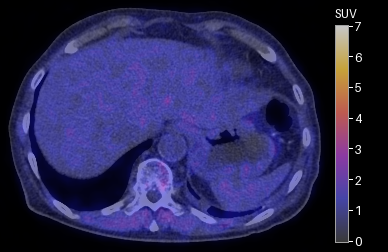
[18F]FDG PET/CT, transverse slice; fused image.
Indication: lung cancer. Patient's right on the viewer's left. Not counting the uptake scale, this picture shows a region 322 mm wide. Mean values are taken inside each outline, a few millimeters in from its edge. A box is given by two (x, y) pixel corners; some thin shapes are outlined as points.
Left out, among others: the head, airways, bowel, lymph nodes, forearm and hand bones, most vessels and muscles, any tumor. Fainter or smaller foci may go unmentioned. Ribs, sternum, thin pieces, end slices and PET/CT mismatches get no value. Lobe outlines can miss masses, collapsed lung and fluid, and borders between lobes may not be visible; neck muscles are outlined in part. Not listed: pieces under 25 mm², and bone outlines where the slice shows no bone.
Lower chest and upper abdomen.
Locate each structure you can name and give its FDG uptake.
On this slice:
Liver: (33, 37)-(263, 178); mean SUV 1.3
Lower lobe of the left lung: (208, 208)-(232, 216)
Lower lobe of the right lung: outline (31, 117) (32, 117) (32, 119) (30, 120) (30, 132) (32, 133) (32, 138) (34, 139) (35, 147) (37, 148) (38, 153) (40, 154) (40, 158) (43, 160) (44, 164) (51, 171) (54, 171) (59, 176) (66, 177) (67, 179) (71, 180) (92, 180) (93, 179) (97, 179) (102, 174) (106, 173) (125, 154) (129, 153) (132, 150) (134, 150) (136, 147) (138, 147) (142, 143) (149, 142) (149, 146) (145, 147) (135, 157) (134, 161) (132, 162) (131, 167) (129, 168) (129, 173) (127, 174) (126, 184) (124, 185) (123, 192) (120, 194) (120, 196) (115, 201) (113, 201) (111, 204) (108, 204) (107, 206) (98, 207) (97, 209) (75, 209) (74, 207) (67, 206) (66, 204) (62, 203) (60, 199) (56, 198) (48, 190) (47, 185) (45, 184) (44, 180) (42, 179) (41, 173) (39, 172) (38, 169) (38, 162) (36, 161) (35, 153) (33, 152) (33, 148) (31, 147) (31, 139) (30, 138) (30, 120); mean SUV 0.4
Spleen: (210, 162)-(291, 210); mean SUV 1.4
Stomach with its contents: (213, 119)-(274, 176); mean SUV 0.8
Aorta: (158, 134)-(186, 161); mean SUV 1.1
IVC: (128, 128)-(146, 142)
Left paraspinal muscles: (158, 211)-(209, 233); mean SUV 1.6
Right paraspinal muscles: (104, 210)-(149, 227); mean SUV 1.7
Vertebrae (parts of two levels): (124, 159)-(181, 215) and (150, 222)-(157, 230); mean SUV 1.5
Right ribs: (65, 43)-(72, 52) and (31, 68)-(44, 87) and (22, 113)-(29, 132) and (28, 152)-(38, 176) and (53, 200)-(78, 218) and (100, 201)-(123, 214)
Left ribs: (261, 52)-(274, 59) and (293, 83)-(302, 102) and (303, 128)-(309, 146) and (289, 170)-(302, 192) and (247, 208)-(273, 224) and (191, 209)-(216, 223)